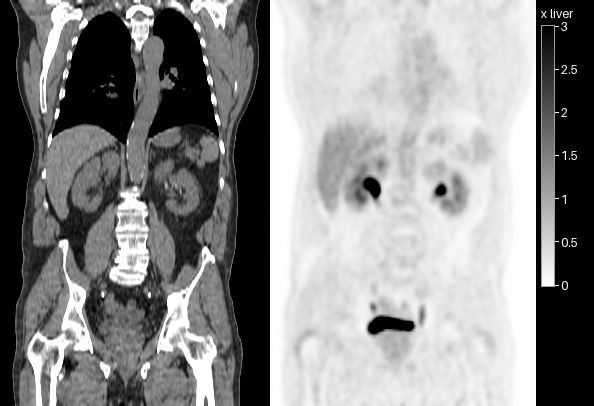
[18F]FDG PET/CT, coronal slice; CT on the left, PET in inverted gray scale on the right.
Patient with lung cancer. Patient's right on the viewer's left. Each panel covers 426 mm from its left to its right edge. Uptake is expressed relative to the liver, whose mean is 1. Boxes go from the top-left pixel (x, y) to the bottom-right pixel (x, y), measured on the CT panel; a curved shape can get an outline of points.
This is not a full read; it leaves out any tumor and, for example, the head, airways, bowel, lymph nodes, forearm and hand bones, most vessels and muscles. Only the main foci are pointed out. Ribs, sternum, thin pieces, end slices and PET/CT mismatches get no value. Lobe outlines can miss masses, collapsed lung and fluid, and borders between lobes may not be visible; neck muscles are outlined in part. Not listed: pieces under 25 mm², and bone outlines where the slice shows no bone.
The plane lies in the back part of the trunk.
Left adrenal gland: (150, 150) to (154, 155). Right adrenal gland: (112, 141) to (116, 149). Urinary bladder (99, 319) to (140, 333): peak over 3 x liver, where the scale ends. Left kidney, (166, 169) to (198, 214) and (155, 159) to (173, 180), mean uptake 1.2 times the liver's. The right kidney is at (72, 156) to (101, 211) and (102, 150) to (118, 174), mean uptake 1.2 times the liver's. Liver (46, 125) to (114, 221): here 1.1 times the whole liver's mean. Left lower lobe, (149, 50) to (217, 136) and (153, 31) to (157, 33), mean uptake 0.3 times the liver's. The right lower lobe is at (53, 59) to (135, 140), mean uptake 0.4 times the liver's. Left upper lobe (153, 9) to (205, 71): mean uptake 0.2 times the liver's. Right upper lobe, (67, 12) to (130, 80), mean uptake 0.3 times the liver's. Pancreas at (185, 150) to (197, 161). Spleen (200, 137) to (218, 161) and (171, 128) to (179, 130): mean uptake 0.7 times the liver's. Stomach: (153, 131) to (181, 146). The aorta is at (126, 87) to (158, 183) and (143, 37) to (164, 83) and (157, 84) to (159, 90), mean uptake 0.7 times the liver's. Portal and splenic vein at (185, 144) to (190, 149). The left deep back muscles are at (143, 0) to (154, 5). Right deep back muscles at (116, 0) to (130, 8). The left gluteus medius is at (200, 262) to (225, 327), mean uptake 0.3 times the liver's. Right gluteus medius, (24, 247) to (61, 339), mean uptake 0.4 times the liver's. Left gluteus minimus (188, 290) to (206, 333): mean uptake 0.3 times the liver's. The right gluteus minimus is at outline (62, 287) (66, 287) (67, 302) (61, 324) (55, 330) (49, 330) (48, 333) (40, 333) (52, 318), mean uptake 0.4 times the liver's. The left iliopsoas is at outline (151, 206) (160, 224) (168, 231) (172, 244) (173, 261) (168, 278) (170, 283) (173, 284) (177, 280) (185, 265) (194, 265) (196, 269) (191, 280) (182, 289) (179, 289) (178, 293) (166, 293) (165, 278) (156, 268) (152, 258) (152, 250) (149, 246) (151, 230) (149, 212), mean uptake 0.3 times the liver's. Right iliopsoas, (67, 206) to (113, 286), mean uptake 0.3 times the liver's. Left ilium and acetabulum, outline (204, 247) (209, 250) (211, 256) (214, 256) (214, 261) (207, 262) (188, 297) (186, 306) (188, 327) (177, 327) (170, 334) (168, 337) (172, 344) (170, 352) (167, 352) (166, 349) (160, 349) (158, 352) (158, 340) (169, 311) (167, 305) (168, 297) (171, 294) (177, 294) (178, 290) (184, 290) (185, 287) (190, 286) (200, 271), mean uptake 0.3 times the liver's. The left inferior pubic (ischiopubic) ramus and ischium are at (141, 362) to (148, 377). The right ilium and acetabulum are at outline (59, 240) (66, 240) (66, 264) (69, 277) (79, 287) (83, 287) (84, 290) (85, 299) (80, 311) (91, 340) (92, 352) (89, 349) (78, 349) (76, 346) (78, 334) (74, 330) (64, 330) (62, 327) (70, 299) (70, 290) (64, 274) (63, 253) (59, 246), mean uptake 0.4 times the liver's. Right inferior pubic (ischiopubic) ramus and ischium at (100, 362) to (110, 377). Sacrum (110, 269) to (143, 283): mean uptake 0.5 times the liver's. The right clavicle is at (76, 0) to (81, 2). The left femur is at (166, 325) to (215, 405), mean uptake 0.3 times the liver's. Right femur, (28, 328) to (80, 405), mean uptake 0.3 times the liver's. Left humerus at (212, 0) to (233, 8). Right humerus: (47, 0) to (61, 8). Left scapula (191, 0) to (225, 27): mean uptake 0.4 times the liver's. Right scapula outline (62, 0) (67, 0) (74, 9) (80, 9) (81, 18) (80, 21) (75, 21) (72, 18) (71, 21) (66, 21) (61, 28) (55, 52) (47, 69) (44, 84) (45, 111) (42, 111) (40, 78) (43, 71) (43, 59) (48, 37) (53, 27) (52, 12): mean uptake 0.4 times the liver's. Vertebrae (parts of 8 levels), (134, 0) to (139, 2) and (156, 0) to (159, 5) and (116, 3) to (121, 8) and (126, 6) to (151, 15) and (131, 19) to (148, 36) and (134, 37) to (145, 49) and (121, 194) to (144, 208) and (116, 212) to (147, 230) and (117, 234) to (147, 252) and (115, 253) to (148, 274), mean uptake 0.5 times the liver's. Right ribs at (122, 19) to (129, 24) and (79, 22) to (85, 30) and (72, 37) to (76, 46) and (67, 53) to (71, 61) and (63, 69) to (67, 77) and (59, 91) to (63, 99) and (55, 109) to (58, 118) and (48, 134) to (50, 146) and (42, 169) to (44, 177). Left ribs: (169, 0) to (184, 11) and (150, 19) to (152, 24) and (193, 22) to (199, 30) and (201, 37) to (204, 46) and (203, 56) to (207, 65) and (207, 75) to (212, 86) and (211, 94) to (216, 105) and (215, 116) to (220, 124) and (220, 141) to (223, 152) and (220, 178) to (223, 186).
On PET there is increased uptake at (165, 184) to (176, 196), in or next to the left kidney (peak over 3 x liver, where the scale ends). On PET there is increased uptake at (86, 191) to (92, 199) and (92, 178) to (110, 199), in or next to the right kidney (brightest of these: peak over 3 x liver, where the scale ends).